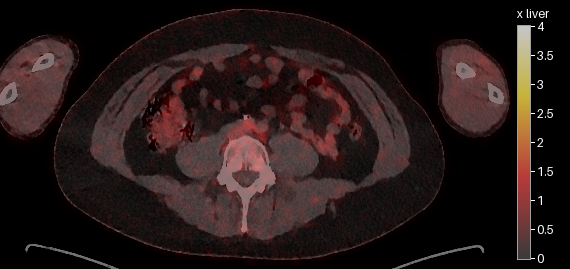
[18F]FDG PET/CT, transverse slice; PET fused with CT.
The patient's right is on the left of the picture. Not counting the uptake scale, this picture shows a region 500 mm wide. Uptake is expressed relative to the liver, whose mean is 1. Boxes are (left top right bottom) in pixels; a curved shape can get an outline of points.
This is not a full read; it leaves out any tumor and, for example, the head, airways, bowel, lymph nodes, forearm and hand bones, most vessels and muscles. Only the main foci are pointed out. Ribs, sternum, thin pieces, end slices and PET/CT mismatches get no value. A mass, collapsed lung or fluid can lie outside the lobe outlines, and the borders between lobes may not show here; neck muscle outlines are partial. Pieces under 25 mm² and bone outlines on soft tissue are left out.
Abdominal level.
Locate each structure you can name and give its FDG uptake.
Anatomy and uptake:
Left common iliac artery: (255 121 267 132)
Right common iliac artery: (243 116 254 129)
Left paraspinal muscles: (252 185 320 237); about 0.2 x liver
Right paraspinal muscles: (171 190 239 234); about 0.3 x liver
Left psoas muscle: (271 135 316 174); about 0.2 x liver
Right psoas muscle: (178 136 222 175); about 0.2 x liver
Vertebra: (222 137 269 232); about 0.6 x liver